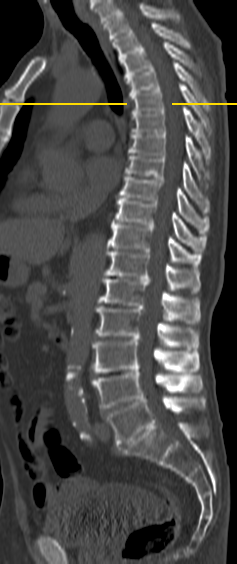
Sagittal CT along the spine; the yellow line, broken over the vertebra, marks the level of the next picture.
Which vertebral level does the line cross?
The line runs through the body of T5.
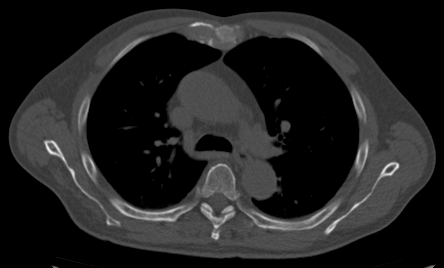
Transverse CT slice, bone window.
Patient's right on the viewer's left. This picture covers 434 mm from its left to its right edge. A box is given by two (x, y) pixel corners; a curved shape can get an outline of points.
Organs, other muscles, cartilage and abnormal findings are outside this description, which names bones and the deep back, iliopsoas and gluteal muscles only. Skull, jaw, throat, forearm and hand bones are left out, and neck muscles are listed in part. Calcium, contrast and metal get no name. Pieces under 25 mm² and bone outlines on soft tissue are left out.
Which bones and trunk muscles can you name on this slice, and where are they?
On this slice:
- Part of T4: (211, 229)-(219, 240)
- T5: (202, 164)-(235, 200) and (201, 207)-(234, 232)
- Part of T6: (222, 206)-(232, 212) and (202, 202)-(210, 209)
- Left rib 3: (288, 33)-(321, 55)
- Left rib 4: (352, 90)-(366, 121)
- Left rib 5: (355, 141)-(367, 177)
- Left rib 6: outline (238, 199) (246, 208) (285, 222) (304, 221) (333, 202) (338, 201) (338, 205) (312, 228) (279, 229) (256, 224) (237, 205)
- Right rib 3: (110, 36)-(147, 66)
- Right rib 4: (78, 96)-(89, 134)
- Right rib 5: (82, 153)-(97, 183)
- Right rib 6: outline (198, 189) (197, 201) (175, 220) (131, 217) (119, 211) (111, 201) (117, 199) (142, 212) (165, 212) (193, 202)
- Sternum: (203, 26)-(237, 47)
- Left scapula: outline (390, 162) (397, 162) (398, 168) (391, 175) (382, 177) (364, 201) (342, 218) (330, 232) (325, 233) (335, 219) (347, 212) (371, 190) (383, 167)
- Right scapula: outline (46, 140) (53, 140) (58, 145) (68, 165) (73, 169) (79, 185) (119, 222) (118, 225) (107, 223) (100, 205) (80, 189) (65, 163) (47, 151) (44, 144)
- Left paraspinal muscles: (222, 219)-(260, 240)
- Right paraspinal muscles: (175, 215)-(210, 238)